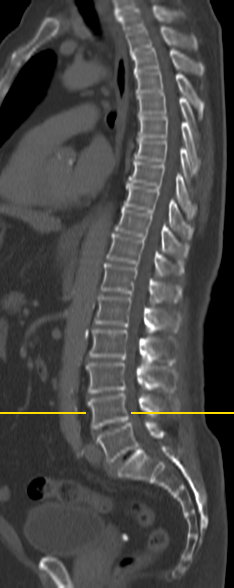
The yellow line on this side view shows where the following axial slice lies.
The slice is at L4.
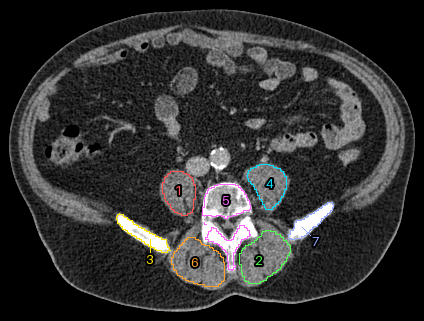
Transverse CT slice, soft-tissue window.
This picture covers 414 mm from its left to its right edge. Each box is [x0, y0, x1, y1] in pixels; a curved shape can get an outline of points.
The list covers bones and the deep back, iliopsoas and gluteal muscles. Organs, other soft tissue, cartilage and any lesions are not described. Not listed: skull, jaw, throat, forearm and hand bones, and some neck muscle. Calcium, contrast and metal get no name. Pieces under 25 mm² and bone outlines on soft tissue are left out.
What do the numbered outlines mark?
1: right psoas
2: left deep back muscles
3: right ilium
4: left psoas
5: L4 vertebra
6: right deep back muscles
7: left ilium
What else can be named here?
Part of L5: [242, 220, 256, 235] and [202, 225, 210, 239]